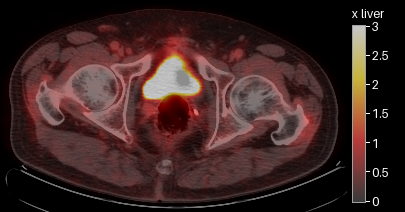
18F-FDG PET/CT, axial slice; PET fused with CT.
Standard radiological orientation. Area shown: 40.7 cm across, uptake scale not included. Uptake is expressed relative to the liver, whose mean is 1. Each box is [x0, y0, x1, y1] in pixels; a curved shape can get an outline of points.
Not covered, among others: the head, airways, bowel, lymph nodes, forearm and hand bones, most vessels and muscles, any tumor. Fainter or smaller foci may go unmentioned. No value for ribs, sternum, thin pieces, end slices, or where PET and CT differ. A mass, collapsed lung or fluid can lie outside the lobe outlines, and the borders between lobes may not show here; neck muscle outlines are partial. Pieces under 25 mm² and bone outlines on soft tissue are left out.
Pelvic level.
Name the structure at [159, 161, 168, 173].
Coccyx or lowest sacrum.
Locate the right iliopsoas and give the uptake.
At [77, 42, 110, 61]; mean uptake 0.4 times the liver's.
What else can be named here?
Right hip bone around the acetabulum: outline 147,55 151,57 149,67 135,76 129,85 125,108 125,125 129,133 126,142 93,122 85,113 100,109 121,96 122,84 111,70 111,65 133,63; mean uptake 0.4 times the liver's
Left iliopsoas: [237, 54, 275, 74]; mean uptake 0.4 times the liver's
Left femur: [230, 75, 307, 144]; mean uptake 0.2 times the liver's
Right gluteus maximus: [37, 126, 142, 185]; mean uptake 0.3 times the liver's
Urinary bladder: [144, 64, 173, 95] and [190, 82, 200, 100]; peak over 3 x liver, where the scale ends
Right gluteus medius: [30, 84, 34, 89]
Right femoral artery: [111, 41, 117, 49]
Right femur: [36, 64, 117, 123]; mean uptake 0.2 times the liver's
Left femoral artery: [234, 49, 243, 58]
Left femoral vein: [228, 53, 234, 61]
Left acetabulum, superior pubic ramus and ischium: outline 196,55 213,67 234,76 225,90 225,105 243,115 252,126 245,133 210,149 207,145 215,131 217,120 216,85 201,74; mean uptake 0.4 times the liver's
Right femoral vein: [117, 48, 123, 55]
Left gluteus maximus: [181, 147, 300, 187]; mean uptake 0.3 times the liver's
Increased uptake in or close to the urinary bladder lies at [143, 56, 199, 98]; peak over 3 x liver, where the scale ends.